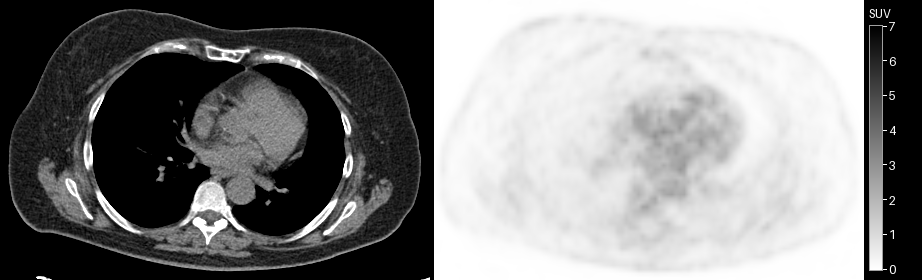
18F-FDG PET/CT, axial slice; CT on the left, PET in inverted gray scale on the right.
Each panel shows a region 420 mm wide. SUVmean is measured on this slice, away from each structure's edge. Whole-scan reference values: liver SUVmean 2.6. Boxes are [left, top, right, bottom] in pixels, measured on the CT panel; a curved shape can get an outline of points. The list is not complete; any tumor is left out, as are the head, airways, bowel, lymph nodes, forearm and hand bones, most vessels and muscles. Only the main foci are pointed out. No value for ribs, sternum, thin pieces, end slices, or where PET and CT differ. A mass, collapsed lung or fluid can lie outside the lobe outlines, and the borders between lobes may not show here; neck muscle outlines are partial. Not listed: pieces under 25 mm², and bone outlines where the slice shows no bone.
Thoracic level.
[{"structure": "lower lobe of the left lung", "location": "[233, 169, 341, 235]", "uptake": "mean SUV 0.8, well below the liver"}, {"structure": "lower lobe of the right lung", "location": "[93, 122, 209, 227]", "uptake": "mean SUV 0.6, well below the liver"}, {"structure": "middle lobe of the right lung", "location": "[94, 54, 242, 148]", "uptake": "mean SUV 0.5, well below the liver"}, {"structure": "upper lobe of the left lung", "location": "[257, 65, 344, 176]", "uptake": "mean SUV 0.3, well below the liver"}, {"structure": "heart muscle", "location": "[254, 103, 307, 161]", "uptake": "mean SUV 1.6, below the liver"}, {"structure": "left atrium", "location": "[203, 139, 262, 170]", "uptake": "mean SUV 2.2, below the liver"}, {"structure": "right atrium", "location": "[191, 93, 218, 133]", "uptake": "mean SUV 2.0, below the liver"}, {"structure": "left ventricle", "location": "[250, 120, 292, 144]"}, {"structure": "right ventricle", "location": "[231, 80, 287, 116]", "uptake": "mean SUV 1.7, below the liver"}, {"structure": "aorta", "location": "[226, 176, 255, 204] and [217, 109, 244, 135]", "uptake": "mean SUV 2.1, below the liver"}, {"structure": "left paraspinal muscles", "location": "[213, 230, 249, 250]", "uptake": "mean SUV 1.0"}, {"structure": "right paraspinal muscles", "location": "[170, 226, 202, 247]", "uptake": "mean SUV 1.0"}, {"structure": "left scapula", "location": "[324, 202, 355, 234]"}, {"structure": "right scapula", "location": "[65, 179, 91, 218]"}, {"structure": "sternum", "location": "[205, 46, 244, 62]"}, {"structure": "vertebrae (parts of two levels)", "location": "[194, 182, 225, 213] and [194, 217, 204, 222] and [216, 219, 225, 224] and [193, 220, 225, 242]", "uptake": "mean SUV 1.6"}, {"structure": "right ribs", "location": "[89, 96, 102, 121] and [83, 143, 92, 168] and outline 97,193 101,194 105,201 139,233 131,232 114,221 103,209 and [183, 207, 194, 223]"}, {"structure": "left ribs", "location": "[296, 62, 316, 78] and [342, 113, 350, 135] and [343, 156, 352, 176] and outline 334,200 335,204 326,218 312,230 299,238 285,241 302,231 and [224, 207, 242, 229]"}]